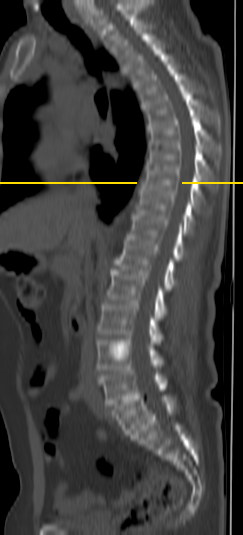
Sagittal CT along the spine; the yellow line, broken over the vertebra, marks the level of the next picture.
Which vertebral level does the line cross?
The line runs through the body of T9.
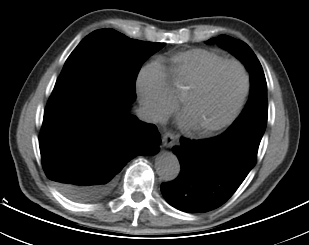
CT, axial slice, soft-tissue window.
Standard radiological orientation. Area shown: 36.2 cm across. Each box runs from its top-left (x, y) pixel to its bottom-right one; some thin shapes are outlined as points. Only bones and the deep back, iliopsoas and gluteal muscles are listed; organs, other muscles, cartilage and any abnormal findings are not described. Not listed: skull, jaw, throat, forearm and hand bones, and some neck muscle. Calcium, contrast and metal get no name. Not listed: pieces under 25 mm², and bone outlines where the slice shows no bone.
Anatomy:
Part of T8: (133, 210) to (138, 225)
T9 vertebra: (110, 162) to (160, 214)
Left 5th rib: (261, 60) to (272, 89)
Left 6th rib: (267, 104) to (274, 124)
Left 7th rib: (257, 137) to (266, 160)
Left 8th rib: (224, 172) to (253, 207)
Left 9th rib: outline (157, 200) (177, 211) (192, 216) (192, 218) (184, 219) (169, 214) (162, 209)
Right 5th rib: (59, 39) to (76, 63)
Right 6th rib: (46, 76) to (55, 95)
Right 7th rib: (36, 106) to (42, 126)
Right 8th rib: (33, 138) to (40, 165)
Right 9th rib: outline (54, 192) (70, 202) (80, 205) (92, 205) (94, 207) (91, 210) (69, 209) (54, 196)
Sternum: (158, 33) to (181, 42)
Left deep back muscles: (140, 211) to (173, 225)
Right deep back muscles: (99, 208) to (131, 221)